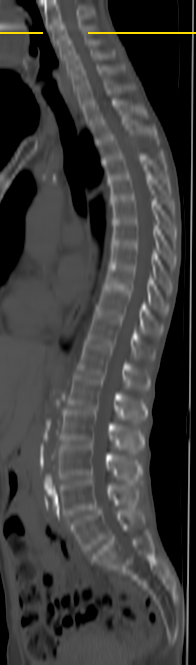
The yellow line on this side view shows where the following axial slice lies.
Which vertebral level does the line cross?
Level: C3.
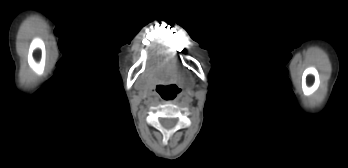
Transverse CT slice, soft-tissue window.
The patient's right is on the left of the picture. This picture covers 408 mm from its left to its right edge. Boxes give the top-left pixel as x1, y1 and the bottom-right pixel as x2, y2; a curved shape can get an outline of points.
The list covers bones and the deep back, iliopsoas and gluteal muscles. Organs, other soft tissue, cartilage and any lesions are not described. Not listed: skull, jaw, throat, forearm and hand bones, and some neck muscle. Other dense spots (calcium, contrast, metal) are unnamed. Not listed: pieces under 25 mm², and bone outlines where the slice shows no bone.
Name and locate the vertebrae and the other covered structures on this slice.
C3 vertebra at x1=147 y1=104 x2=189 y2=143. Left humerus at x1=302 y1=66 x2=318 y2=94. Right humerus at x1=28 y1=37 x2=44 y2=73.